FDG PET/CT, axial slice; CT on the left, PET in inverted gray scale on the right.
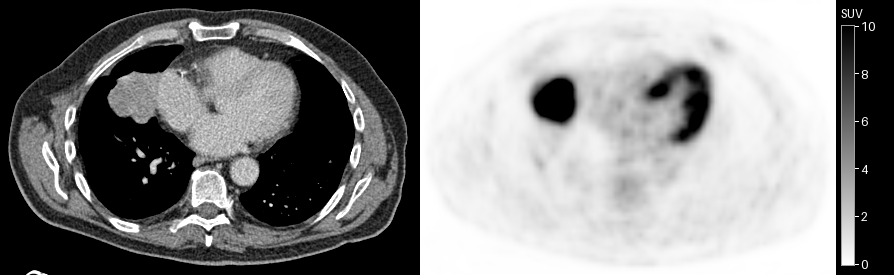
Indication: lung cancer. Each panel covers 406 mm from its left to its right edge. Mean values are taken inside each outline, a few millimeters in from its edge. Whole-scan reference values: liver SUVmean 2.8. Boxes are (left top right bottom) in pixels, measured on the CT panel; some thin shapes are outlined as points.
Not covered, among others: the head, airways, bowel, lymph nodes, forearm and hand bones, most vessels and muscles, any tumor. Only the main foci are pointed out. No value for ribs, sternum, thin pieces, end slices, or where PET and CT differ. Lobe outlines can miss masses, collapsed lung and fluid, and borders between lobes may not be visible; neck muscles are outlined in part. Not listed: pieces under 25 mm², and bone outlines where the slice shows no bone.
The slice passes through the chest.
| Structure | Location | Uptake |
|---|---|---|
| left lower lobe | (240 123 353 226) | SUVmean 0.9, well below the liver |
| right lower lobe | (80 106 193 219) | SUVmean 1.0, well below the liver |
| right middle lobe | outline 160,46 182,48 160,71 127,67 116,72 104,93 106,103 92,106 81,114 84,100 98,80 110,75 114,67 128,56 | SUVmean 0.7, well below the liver |
| left upper lobe | (289 56 351 135) | SUVmean 0.4, well below the liver |
| myocardium | outline 263,61 280,61 293,69 297,78 297,97 284,129 270,139 255,142 252,136 270,127 285,108 288,99 286,76 279,69 266,69 240,94 218,95 218,92 241,73 | SUVmean 7.7, well above the liver |
| left atrium | (192 113 251 154) | SUVmean 2.8, similar to the liver |
| right atrium | (152 67 205 131) | SUVmean 2.4, similar to the liver |
| left ventricle | (217 69 287 135) | SUVmean 6.1, well above the liver |
| right ventricle | (192 47 264 94) | SUVmean 2.3, below the liver |
| aorta | (229 156 259 185) | SUVmean 2.2, below the liver |
| left deep back muscles | (214 227 264 248) | SUVmean 1.1 |
| right deep back muscles | (152 226 202 245) | SUVmean 1.0 |
| left scapula | outline 367,176 370,179 365,188 352,202 348,210 338,217 338,214 348,204 356,184 | - |
| right scapula | outline 45,143 59,166 58,184 66,197 61,195 55,187 54,173 42,152 | - |
| sternum | (194 24 234 40) | - |
| vertebrae (parts of two levels) | (192 170 227 206) and (171 215 228 231) and (206 235 211 245) | SUVmean 3.0 |
| right ribs | outline 137,39 137,45 139,46 135,46 125,54 120,55 93,80 88,82 92,73 104,61 107,61 121,50 127,49 and (64 107 74 129) and (66 141 74 162) and (75 173 91 202) and (111 218 139 231) | - |
| left ribs | (288 36 321 62) and (343 81 354 102) and (354 109 364 131) and (351 144 359 168) and (312 186 344 223) and (226 202 233 217) | - |
There is a focus of increased uptake in the right lung field, in or next to the right middle lobe (peak above SUV 10, the top of the scale), at (109 74 151 126).